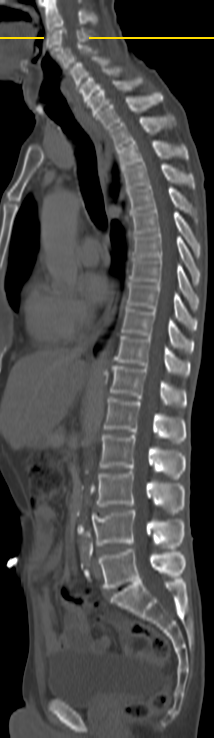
Sagittal CT along the spine; the yellow line, broken over the vertebra, marks the level of the next picture.
The slice is at C3.
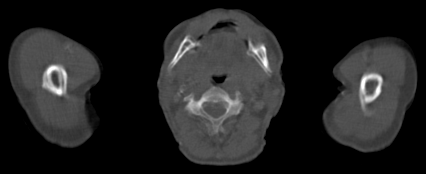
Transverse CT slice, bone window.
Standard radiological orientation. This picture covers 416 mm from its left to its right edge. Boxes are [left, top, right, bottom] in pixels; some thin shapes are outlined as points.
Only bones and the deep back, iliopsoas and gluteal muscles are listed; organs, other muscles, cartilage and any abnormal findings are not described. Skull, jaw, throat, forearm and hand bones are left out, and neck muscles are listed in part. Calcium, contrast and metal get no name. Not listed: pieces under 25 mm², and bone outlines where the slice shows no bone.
Structures:
C3: [185, 87, 242, 134]
Left humerus: [358, 72, 382, 115]
Right humerus: [42, 63, 67, 96]